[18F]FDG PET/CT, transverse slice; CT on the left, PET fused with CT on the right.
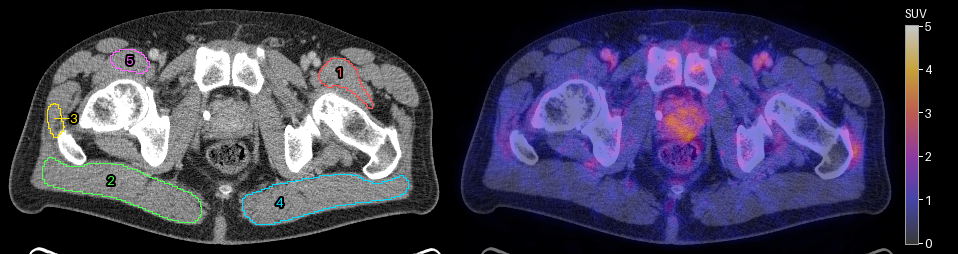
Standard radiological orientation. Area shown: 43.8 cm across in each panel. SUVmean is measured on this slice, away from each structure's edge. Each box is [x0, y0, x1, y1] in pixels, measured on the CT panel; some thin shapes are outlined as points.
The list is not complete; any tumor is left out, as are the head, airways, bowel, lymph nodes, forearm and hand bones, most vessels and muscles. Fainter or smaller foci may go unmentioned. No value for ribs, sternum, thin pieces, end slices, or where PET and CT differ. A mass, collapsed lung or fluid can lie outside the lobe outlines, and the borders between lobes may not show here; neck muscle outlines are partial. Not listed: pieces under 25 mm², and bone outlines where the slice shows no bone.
Pelvis.
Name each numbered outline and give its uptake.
1: left iliopsoas muscle, mean SUV 0.8
2: right gluteus maximus, mean SUV 0.7
3: right gluteus medius, mean SUV 1.2
4: left gluteus maximus, mean SUV 0.7
5: right iliopsoas muscle, mean SUV 0.9
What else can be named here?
Left femoral artery: [313, 58, 318, 63]
Right femoral artery: [148, 49, 158, 59]
Left femoral vein: [301, 57, 309, 67]
Right femoral vein: [159, 54, 164, 60]
Left ischium: [284, 118, 318, 171]; mean SUV 1.3
Left pubis: [232, 48, 264, 93]; mean SUV 1.7
Right ischium: [130, 111, 169, 165]; mean SUV 1.0
Right pubis: [193, 46, 229, 91]; mean SUV 1.7
Coccyx or lowest sacrum: [221, 186, 229, 197]
Left femur: [311, 92, 400, 179]; mean SUV 0.8
Right femur: [78, 79, 148, 132] and [57, 130, 85, 164]; mean SUV 0.8